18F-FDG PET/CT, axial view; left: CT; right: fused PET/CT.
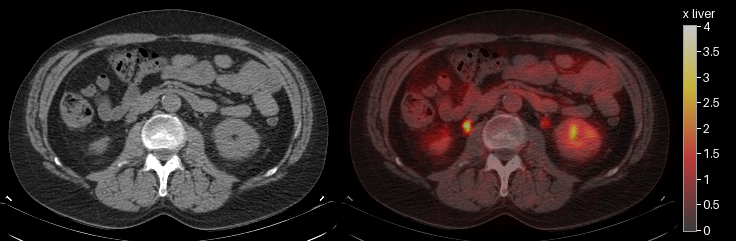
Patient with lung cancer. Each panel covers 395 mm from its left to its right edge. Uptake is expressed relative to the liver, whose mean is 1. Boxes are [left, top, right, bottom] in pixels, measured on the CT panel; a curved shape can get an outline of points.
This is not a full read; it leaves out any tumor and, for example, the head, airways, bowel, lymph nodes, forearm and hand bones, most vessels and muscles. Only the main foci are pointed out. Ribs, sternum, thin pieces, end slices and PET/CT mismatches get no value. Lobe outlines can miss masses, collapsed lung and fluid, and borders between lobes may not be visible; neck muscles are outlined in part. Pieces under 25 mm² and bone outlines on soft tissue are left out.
The slice passes through the abdomen.
On this slice:
Left kidney: [214, 118, 259, 158]; mean uptake 1.3 times the liver's
Right kidney: [89, 137, 109, 153]
Aorta: [161, 95, 181, 112]; mean uptake 0.7 times the liver's
Inferior vena cava: [142, 101, 154, 112]
Left deep back muscles: [170, 169, 227, 209]; mean uptake 0.3 times the liver's
Right deep back muscles: [98, 170, 155, 208]; mean uptake 0.3 times the liver's
Left psoas: [187, 128, 204, 159]; mean uptake 0.3 times the liver's
Right psoas: [124, 125, 139, 157]; mean uptake 0.3 times the liver's
Vertebrae (parts of two levels): [142, 115, 183, 148] and [143, 155, 152, 170] and [174, 156, 182, 169] and [150, 158, 176, 195]
Left rib: [266, 168, 276, 175]
On PET there is increased uptake at [228, 125, 235, 138], in or next to the left kidney (peak uptake 2.8 times the liver's mean).
There is increased uptake at [122, 121, 129, 131] (peak uptake 3.8 times the liver's mean).